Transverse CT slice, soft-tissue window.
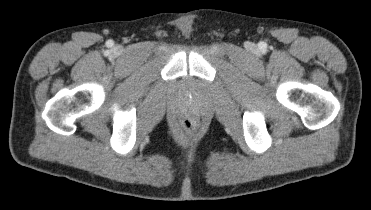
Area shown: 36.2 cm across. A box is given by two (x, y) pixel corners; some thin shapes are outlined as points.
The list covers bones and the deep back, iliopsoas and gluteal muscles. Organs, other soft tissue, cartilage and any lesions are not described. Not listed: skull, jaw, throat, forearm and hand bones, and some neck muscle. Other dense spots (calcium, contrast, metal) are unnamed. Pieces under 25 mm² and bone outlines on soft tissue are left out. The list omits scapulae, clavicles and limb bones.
Pelvic level.
Labeled structures:
- Left hip bone: (243, 111)-(270, 152) and (189, 51)-(214, 81)
- Right hip bone: (111, 108)-(136, 153) and (162, 51)-(185, 79)
- Left gluteus maximus: (208, 131)-(336, 184)
- Right gluteus maximus: (37, 134)-(168, 184)
- Left iliopsoas: (269, 51)-(301, 76)
- Right iliopsoas: (74, 51)-(104, 76)